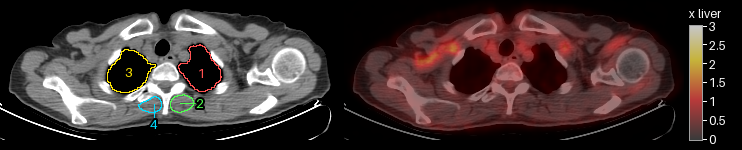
FDG PET/CT, axial slice; left: CT; right: fused PET/CT.
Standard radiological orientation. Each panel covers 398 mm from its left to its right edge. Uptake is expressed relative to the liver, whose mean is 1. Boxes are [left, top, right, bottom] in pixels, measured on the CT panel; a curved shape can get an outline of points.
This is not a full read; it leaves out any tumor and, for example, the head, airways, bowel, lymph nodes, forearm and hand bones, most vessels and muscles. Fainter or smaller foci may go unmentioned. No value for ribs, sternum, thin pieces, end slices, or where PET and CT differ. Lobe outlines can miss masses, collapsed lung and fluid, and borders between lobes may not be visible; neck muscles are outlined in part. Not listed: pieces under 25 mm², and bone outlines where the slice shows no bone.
Lower neck and top of the chest.
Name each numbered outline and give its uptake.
1: left upper lobe, mean uptake 0.3 times the liver's
2: left deep back muscles, mean uptake 0.3 times the liver's
3: right upper lobe, mean uptake 0.2 times the liver's
4: right deep back muscles, mean uptake 0.3 times the liver's
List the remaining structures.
Left clavicle: [176, 16, 215, 35]; mean uptake 0.4 times the liver's
Right clavicle: [119, 20, 151, 39]; mean uptake 0.5 times the liver's
Left humerus: [270, 47, 305, 84]; mean uptake 0.1 times the liver's
Left scapula: [247, 66, 280, 85] and [252, 96, 278, 112]; mean uptake 0.3 times the liver's
Right scapula: outline 52,74 59,76 77,96 90,99 90,103 81,102 76,108 85,119 84,122 73,122 61,95 43,84 45,78; mean uptake 0.4 times the liver's
Vertebrae (parts of two levels): [152, 63, 178, 79] and outline 179,85 183,87 182,89 171,95 168,100 166,113 164,114 162,112 164,109 163,99 154,91 169,93 and [138, 85, 158, 101]; mean uptake 0.6 times the liver's
Right ribs: [109, 51, 119, 64] and [127, 79, 151, 99] and [101, 82, 110, 93]
Left ribs: [211, 53, 222, 67] and [215, 83, 225, 93]
There is a focus of increased uptake in the lower neck or upper chest, right of the midline (peak uptake 1.6 times the liver's mean), at [106, 45, 112, 51].